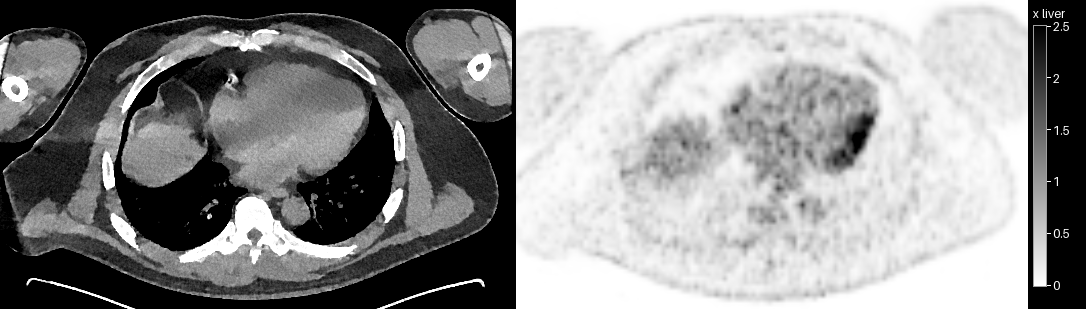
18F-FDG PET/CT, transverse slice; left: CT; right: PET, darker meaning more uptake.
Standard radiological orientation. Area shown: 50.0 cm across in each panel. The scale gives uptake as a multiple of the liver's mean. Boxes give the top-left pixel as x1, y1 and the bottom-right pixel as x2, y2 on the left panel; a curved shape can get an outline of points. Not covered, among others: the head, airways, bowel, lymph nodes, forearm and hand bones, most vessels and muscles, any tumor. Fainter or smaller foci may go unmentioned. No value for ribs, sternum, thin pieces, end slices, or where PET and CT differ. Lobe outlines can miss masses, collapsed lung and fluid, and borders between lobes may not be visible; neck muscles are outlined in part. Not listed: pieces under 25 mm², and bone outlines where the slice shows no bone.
Level of the lung bases and upper abdomen.
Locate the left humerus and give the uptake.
At x1=468 y1=52 x2=490 y2=80; mean uptake 0.2 times the liver's.
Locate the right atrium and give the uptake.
At x1=209 y1=94 x2=260 y2=161; mean uptake 1.0 times the liver's.
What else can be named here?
Myocardium: outline 332,80 345,80 357,86 364,97 364,118 344,155 330,167 308,172 301,163 325,156 351,124 357,105 355,94 348,88 332,88 312,98 296,118 268,122 304,89; mean uptake 1.4 times the liver's
Left atrium: x1=243 y1=140 x2=299 y2=184; mean uptake 1.0 times the liver's
Right deep back muscles: x1=198 y1=250 x2=250 y2=279; mean uptake 0.2 times the liver's
Right humerus: x1=3 y1=75 x2=28 y2=101; mean uptake 0.2 times the liver's
Left ventricle: x1=266 y1=89 x2=356 y2=164; mean uptake 1.0 times the liver's
Vertebrae (parts of two levels): x1=221 y1=198 x2=287 y2=255 and x1=250 y1=251 x2=258 y2=263; mean uptake 0.8 times the liver's
Right lower lobe: x1=113 y1=156 x2=246 y2=250 and x1=123 y1=124 x2=126 y2=140; mean uptake 0.3 times the liver's
Aorta: x1=281 y1=196 x2=309 y2=224; mean uptake 0.8 times the liver's
Left ribs: outline 344,52 364,66 373,76 374,82 363,78 359,73 338,61 340,60 343,63 346,61 and x1=394 y1=120 x2=404 y2=159 and x1=383 y1=188 x2=402 y2=221 and outline 275,221 291,236 304,242 328,248 356,247 345,255 330,258 303,252 289,247 275,234
Left upper lobe: x1=341 y1=99 x2=395 y2=164; mean uptake 0.2 times the liver's
Liver: x1=123 y1=122 x2=201 y2=188; mean uptake on this slice 1.0 times the whole liver's mean
Right ribs: outline 160,57 162,59 159,67 165,68 152,76 123,110 124,100 135,80 and x1=103 y1=151 x2=113 y2=187 and x1=111 y1=213 x2=137 y2=245 and outline 230,222 234,223 235,231 218,249 191,261 178,259 178,256 217,237
Left lower lobe: x1=295 y1=155 x2=395 y2=244; mean uptake 0.3 times the liver's
Sternum: x1=237 y1=35 x2=261 y2=50
Left deep back muscles: x1=260 y1=251 x2=313 y2=276; mean uptake 0.3 times the liver's
Right middle lobe: outline 189,59 195,59 194,63 158,81 151,100 136,106 129,114 133,99 144,84 173,64
Right ventricle: x1=244 y1=62 x2=334 y2=125; mean uptake 0.8 times the liver's